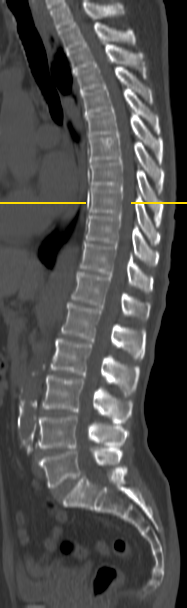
The yellow line on this side view shows where the following axial slice lies.
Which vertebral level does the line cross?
The slice is at T9.
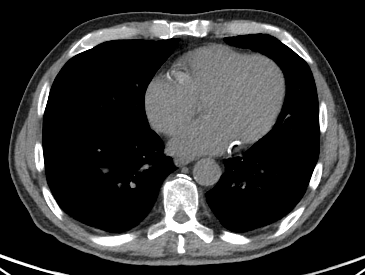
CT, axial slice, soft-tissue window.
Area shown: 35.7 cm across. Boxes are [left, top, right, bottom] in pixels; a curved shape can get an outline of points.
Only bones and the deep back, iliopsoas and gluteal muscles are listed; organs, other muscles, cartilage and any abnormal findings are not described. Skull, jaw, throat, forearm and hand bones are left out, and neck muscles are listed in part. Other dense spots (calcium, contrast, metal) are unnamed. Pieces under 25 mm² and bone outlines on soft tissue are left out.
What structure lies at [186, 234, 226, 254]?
Left paraspinal muscles.
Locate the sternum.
At [168, 21, 200, 36].
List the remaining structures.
Right rib 7: [35, 146, 43, 171]
Left rib 9: [220, 231, 249, 243]
Right rib 8: [44, 190, 61, 220]
Left rib 5: [285, 36, 311, 63]
Left rib 6: [320, 105, 326, 133]
T9: [148, 178, 212, 241]
Part of T8: [178, 235, 183, 251]
Left rib 8: [273, 209, 301, 236]
Right rib 6: [38, 87, 47, 117]
Right rib 5: [68, 39, 90, 56]
Right rib 9: [97, 234, 136, 245]
Left rib 7: [309, 165, 321, 189]
Right paraspinal muscles: [135, 233, 176, 252]